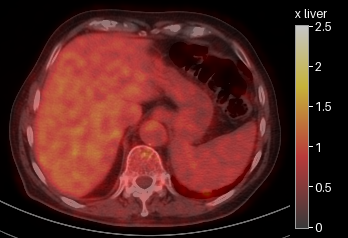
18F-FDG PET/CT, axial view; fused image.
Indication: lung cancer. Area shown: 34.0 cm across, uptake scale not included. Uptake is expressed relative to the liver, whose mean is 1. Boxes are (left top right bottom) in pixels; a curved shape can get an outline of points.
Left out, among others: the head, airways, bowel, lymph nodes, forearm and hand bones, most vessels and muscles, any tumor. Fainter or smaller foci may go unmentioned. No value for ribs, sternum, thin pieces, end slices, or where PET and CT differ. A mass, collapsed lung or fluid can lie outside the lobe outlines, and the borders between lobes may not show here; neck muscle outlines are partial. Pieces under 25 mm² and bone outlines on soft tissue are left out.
Level of the lung bases and upper abdomen.
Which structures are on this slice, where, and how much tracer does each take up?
Liver, (33 34 154 197), mean uptake on this slice 1.0 times the whole liver's mean. Left lower lobe at (173 180 201 197) and (211 176 242 196). Left upper lobe at (242 65 249 73). Spleen (170 122 255 190): mean uptake 0.8 times the liver's. Stomach (147 54 213 143): mean uptake 0.7 times the liver's. Aorta, (140 120 166 146), mean uptake 0.8 times the liver's. Inferior vena cava: (120 118 128 126). Left deep back muscles, (149 198 198 215), mean uptake 0.5 times the liver's. The right deep back muscles are at (95 198 139 216), mean uptake 0.5 times the liver's. Vertebrae (parts of two levels) (123 145 164 196) and (134 193 149 215): mean uptake 0.9 times the liver's. Right ribs at (48 45 59 65) and (34 91 39 108) and (27 128 31 144) and (33 163 44 182) and (117 183 123 193) and (61 197 83 207). Left ribs: (236 48 249 66) and (259 86 264 103) and (260 118 265 134) and (251 152 261 170) and (166 178 170 188) and (207 190 234 205).